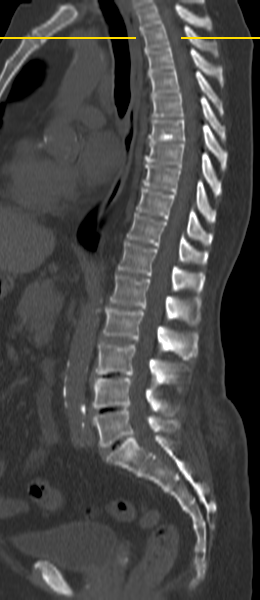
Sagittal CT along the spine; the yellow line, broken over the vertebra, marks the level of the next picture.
The slice is at T3.
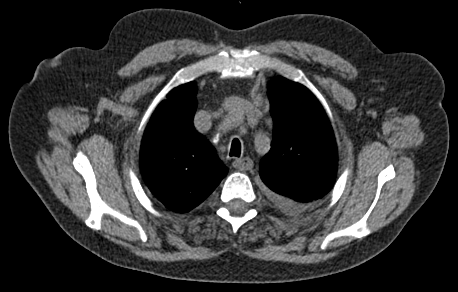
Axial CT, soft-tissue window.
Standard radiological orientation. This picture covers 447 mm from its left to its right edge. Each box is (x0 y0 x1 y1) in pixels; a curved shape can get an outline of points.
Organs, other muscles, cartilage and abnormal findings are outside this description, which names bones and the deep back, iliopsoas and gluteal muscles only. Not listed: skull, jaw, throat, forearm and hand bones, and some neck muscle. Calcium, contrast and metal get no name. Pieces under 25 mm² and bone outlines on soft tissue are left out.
Anatomy:
T3 vertebra: (221 173 254 201) and (217 210 256 230)
Left 2nd rib: (294 70 331 116)
Left 3rd rib: (331 171 346 206)
Right 2nd rib: outline 178,71 180,71 179,78 185,81 174,85 156,103 146,117 142,129 138,130 153,100 157,98
Right 3rd rib: (130 173 159 215)
Sternum: (221 50 255 77)
Left scapula: outline 389,165 393,167 394,176 380,189 367,218 368,232 361,236 337,236 323,245 330,233 348,227 366,213 376,195 378,175
Right scapula: outline 80,152 92,166 101,197 111,208 135,221 144,234 143,239 135,226 109,214 102,217 99,228 87,224 90,204 86,184 73,164
Left deep back muscles: (241 220 277 247)
Right deep back muscles: (189 219 231 247)